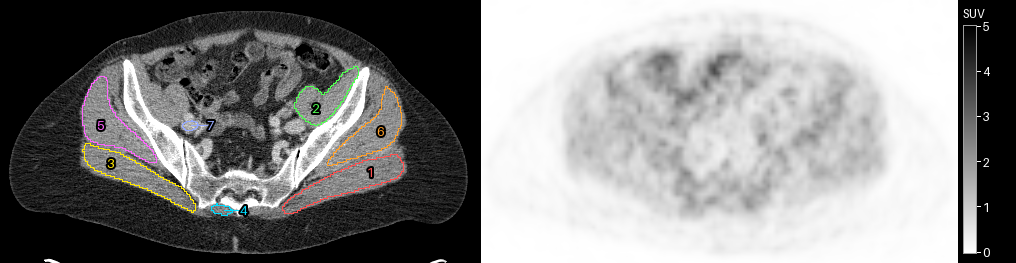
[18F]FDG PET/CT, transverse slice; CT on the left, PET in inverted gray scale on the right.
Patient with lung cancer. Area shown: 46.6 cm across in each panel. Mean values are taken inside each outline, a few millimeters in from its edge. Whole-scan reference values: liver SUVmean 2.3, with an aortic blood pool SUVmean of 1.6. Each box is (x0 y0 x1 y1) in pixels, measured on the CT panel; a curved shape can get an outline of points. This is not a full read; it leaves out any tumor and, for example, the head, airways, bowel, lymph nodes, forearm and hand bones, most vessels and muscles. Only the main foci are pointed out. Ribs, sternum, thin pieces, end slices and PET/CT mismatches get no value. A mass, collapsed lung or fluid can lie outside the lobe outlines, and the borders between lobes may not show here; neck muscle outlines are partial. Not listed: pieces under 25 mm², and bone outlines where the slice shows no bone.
Pelvic level.
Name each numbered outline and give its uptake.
1: left gluteus maximus, SUVmean about 1.0
2: left iliopsoas, SUVmean about 1.0
3: right gluteus maximus, SUVmean about 1.0
4: right deep back muscles
5: right gluteus medius, SUVmean about 1.1
6: left gluteus medius, SUVmean about 1.1
7: right iliac vein
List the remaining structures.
Left iliac artery: (271 117 280 125)
Right iliac artery: (184 112 192 120)
Left iliac vein: (285 119 304 133)
Left gluteus minimus: outline 371,77 377,77 384,83 377,110 364,124 344,135 364,110 367,82; SUVmean about 0.9
Right gluteus minimus: outline 113,68 120,69 121,98 141,133 117,115 108,90 108,76; SUVmean about 0.8
Right iliopsoas: (137 68 187 124); SUVmean about 1.2
Left ilium: outline 364,68 369,75 360,115 296,185 294,169 299,148 307,142 314,129 335,115; SUVmean about 1.6
Right ilium: outline 125,60 132,63 141,98 150,113 183,140 184,184 162,164 144,129 125,107; SUVmean about 1.4
Sacrum: (185 143 297 215); SUVmean about 1.6